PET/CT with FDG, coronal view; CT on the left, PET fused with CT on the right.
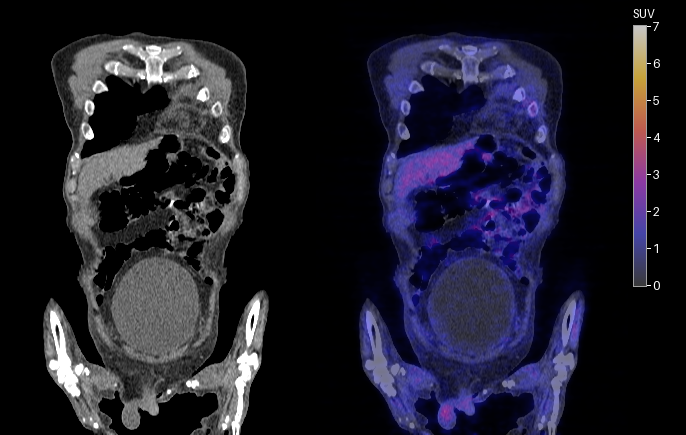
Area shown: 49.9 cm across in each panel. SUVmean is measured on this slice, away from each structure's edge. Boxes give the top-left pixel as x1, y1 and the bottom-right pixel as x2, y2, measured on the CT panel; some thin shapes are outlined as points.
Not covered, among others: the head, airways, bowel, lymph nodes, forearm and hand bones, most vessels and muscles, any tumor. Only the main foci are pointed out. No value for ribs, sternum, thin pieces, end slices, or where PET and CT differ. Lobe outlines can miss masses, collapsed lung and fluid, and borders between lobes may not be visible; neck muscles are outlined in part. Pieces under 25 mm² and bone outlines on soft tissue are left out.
The plane lies in the front part of the trunk.
[{"structure": "urinary bladder", "location": "x1=109 y1=259 x2=200 y2=351", "uptake": "peak SUV 1.5 in this picture"}, {"structure": "liver", "location": "x1=78 y1=137 x2=160 y2=198 and x1=84 y1=217 x2=93 y2=224", "uptake": "SUVmean 2.0"}, {"structure": "right lower lobe", "location": "x1=82 y1=150 x2=92 y2=155"}, {"structure": "right middle lobe", "location": "x1=84 y1=96 x2=166 y2=151", "uptake": "SUVmean 0.3"}, {"structure": "right upper lobe", "location": "x1=95 y1=77 x2=164 y2=102"}, {"structure": "stomach", "location": "outline 164,135 177,135 182,141 181,149 171,159 167,170 151,179 141,179 134,185 120,185 117,178 119,176 128,176 142,169 147,162 148,150 156,146", "uptake": "SUVmean 0.8"}, {"structure": "sternum", "location": "x1=143 y1=45 x2=164 y2=81"}, {"structure": "right ribs", "location": "x1=105 y1=62 x2=118 y2=74 and x1=93 y1=81 x2=105 y2=93 and x1=84 y1=101 x2=93 y2=113 and x1=82 y1=124 x2=91 y2=138"}, {"structure": "left ribs", "location": "x1=192 y1=67 x2=198 y2=76 and x1=198 y1=88 x2=207 y2=100 and x1=212 y1=103 x2=221 y2=115 and x1=222 y1=126 x2=229 y2=141"}]